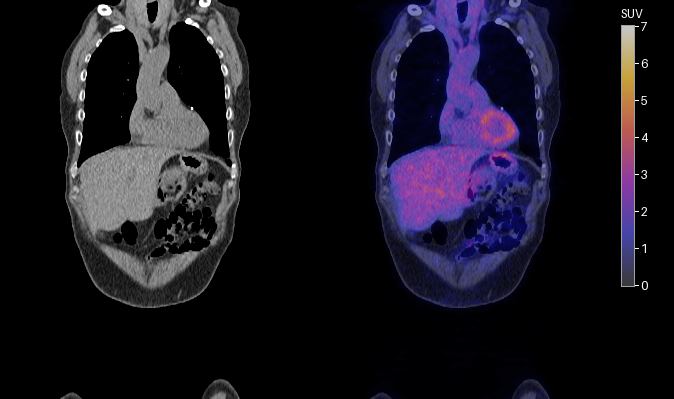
[18F]FDG PET/CT, coronal view; left: CT; right: fused PET/CT.
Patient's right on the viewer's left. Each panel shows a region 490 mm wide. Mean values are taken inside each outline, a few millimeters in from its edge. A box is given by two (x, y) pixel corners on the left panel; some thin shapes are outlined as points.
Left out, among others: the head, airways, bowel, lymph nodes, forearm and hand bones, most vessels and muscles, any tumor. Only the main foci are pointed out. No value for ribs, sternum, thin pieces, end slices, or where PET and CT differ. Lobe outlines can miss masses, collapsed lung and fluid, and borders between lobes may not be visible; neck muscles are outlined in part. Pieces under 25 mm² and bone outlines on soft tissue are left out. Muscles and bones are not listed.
The plane lies in the front part of the trunk.
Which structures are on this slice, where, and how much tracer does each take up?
Outlined structures:
- Liver: (80, 146)-(178, 231); SUVmean about 2.4
- Left lower lobe: (219, 152)-(228, 156) and (226, 159)-(230, 164)
- Right lower lobe: (77, 157)-(84, 166)
- Right middle lobe: (80, 96)-(134, 156); SUVmean about 0.3, well below the liver
- Left upper lobe: (167, 22)-(228, 153); SUVmean about 0.3, well below the liver
- Right upper lobe: (85, 30)-(137, 100); SUVmean about 0.3, well below the liver
- Stomach: (152, 152)-(206, 207); SUVmean about 1.9, below the liver
- Left thyroid lobe: (153, 0)-(167, 27); SUVmean about 1.9, below the liver
- Right thyroid lobe: (137, 0)-(148, 25); SUVmean about 1.8, below the liver
- Myocardium: (169, 109)-(210, 147); SUVmean about 3.1, above the liver
- Right atrium: (127, 101)-(148, 141); SUVmean about 1.8, below the liver
- Left ventricle: (179, 114)-(204, 143); SUVmean about 2.8, above the liver
- Right ventricle: (144, 101)-(183, 145); SUVmean about 2.0, below the liver
- Aorta: (136, 47)-(168, 111); SUVmean about 1.9, below the liver
- Pulmonary artery: (160, 81)-(178, 102); SUVmean about 2.0, below the liver